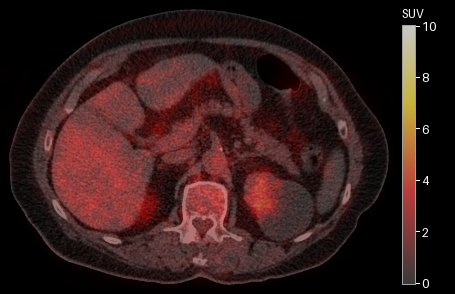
PET/CT with FDG, transverse slice; fused image.
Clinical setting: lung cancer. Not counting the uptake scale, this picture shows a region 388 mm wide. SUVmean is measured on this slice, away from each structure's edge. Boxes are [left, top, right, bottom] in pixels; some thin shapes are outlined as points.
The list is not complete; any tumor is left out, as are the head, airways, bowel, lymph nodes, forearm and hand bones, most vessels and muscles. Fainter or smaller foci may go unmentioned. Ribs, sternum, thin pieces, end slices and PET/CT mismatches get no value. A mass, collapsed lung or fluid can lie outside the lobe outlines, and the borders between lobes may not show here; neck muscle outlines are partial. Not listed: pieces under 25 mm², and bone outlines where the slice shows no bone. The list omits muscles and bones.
The slice passes through the abdomen.
Anatomy and uptake:
- Left adrenal gland: [236, 151, 258, 159]
- Gallbladder: [96, 111, 120, 130]
- Left kidney: [244, 172, 307, 222]; SUVmean about 2.1
- Liver: [51, 54, 217, 230]; SUVmean about 2.1
- Pancreas: outline 210,100 229,103 240,111 242,117 249,118 256,131 263,129 283,143 298,173 292,173 266,154 256,153 256,143 244,133 241,118 232,114 202,114 171,131 176,123 183,123 195,108; SUVmean about 1.3
- Spleen: [318, 151, 344, 213]
- Stomach: [218, 60, 260, 114]; SUVmean about 1.0
- Aorta: [202, 148, 226, 173]; SUVmean about 2.3
- Inferior vena cava: [162, 149, 190, 162]; SUVmean about 1.7
- Portal and splenic vein: [158, 118, 200, 148] and [244, 137, 250, 143]; SUVmean about 2.1
Increased uptake in or close to the left kidney lies at [255, 198, 269, 210] and [256, 180, 262, 193]; highest among them: peak SUV 4.6 in this picture.